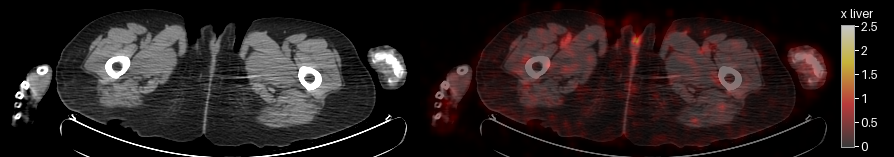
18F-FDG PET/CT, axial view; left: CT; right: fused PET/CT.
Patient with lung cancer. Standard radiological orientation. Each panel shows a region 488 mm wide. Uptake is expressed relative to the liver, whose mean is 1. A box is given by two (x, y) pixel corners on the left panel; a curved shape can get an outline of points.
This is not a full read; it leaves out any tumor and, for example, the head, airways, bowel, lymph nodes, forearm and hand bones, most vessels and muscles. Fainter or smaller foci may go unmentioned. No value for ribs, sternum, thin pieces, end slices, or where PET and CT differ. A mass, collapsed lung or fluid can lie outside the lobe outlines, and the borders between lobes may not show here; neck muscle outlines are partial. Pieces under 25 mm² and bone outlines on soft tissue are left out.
Level of the upper thighs, below the pelvic bones.
On this slice:
Left gluteus maximus: (262, 92)-(317, 125); mean uptake 0.2 times the liver's
Right gluteus maximus: (101, 83)-(139, 106); mean uptake 0.2 times the liver's
Left femur: (298, 66)-(321, 90); mean uptake 0.2 times the liver's
Right femur: (105, 56)-(129, 78); mean uptake 0.2 times the liver's